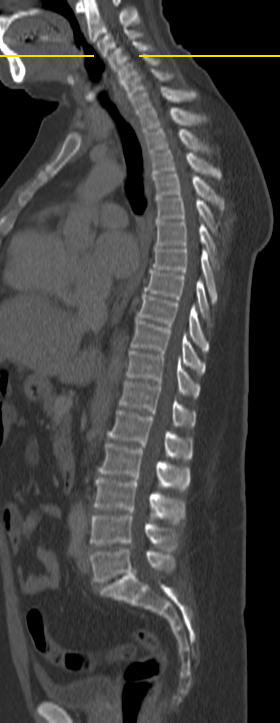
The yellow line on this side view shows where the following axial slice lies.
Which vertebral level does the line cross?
The line crosses the C4 vertebral body.
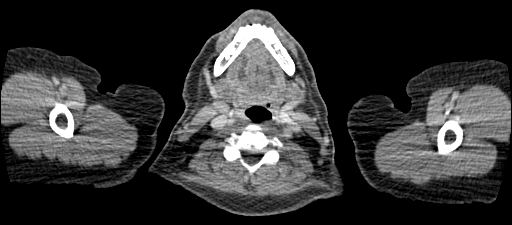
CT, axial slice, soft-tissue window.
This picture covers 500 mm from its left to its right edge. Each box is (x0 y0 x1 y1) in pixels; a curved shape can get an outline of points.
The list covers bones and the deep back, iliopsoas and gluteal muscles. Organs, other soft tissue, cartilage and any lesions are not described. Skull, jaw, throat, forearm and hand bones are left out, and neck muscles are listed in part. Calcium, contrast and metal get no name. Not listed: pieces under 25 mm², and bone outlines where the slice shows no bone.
Anatomy:
- Part of C3: (247 126 258 129)
- C4 vertebra: (229 132 281 148)
- Part of C5: (244 152 278 171) and (224 147 238 160)
- Left humerus: (438 119 462 154)
- Right humerus: (49 103 73 137)
- Left deep back muscles (part): (257 167 277 187)
- Right deep back muscles (part): (218 167 237 183)